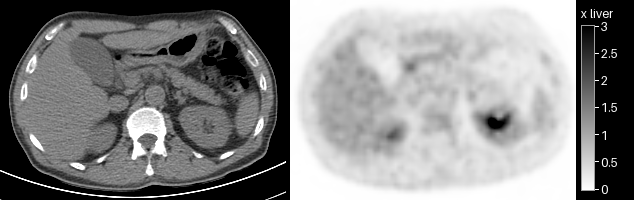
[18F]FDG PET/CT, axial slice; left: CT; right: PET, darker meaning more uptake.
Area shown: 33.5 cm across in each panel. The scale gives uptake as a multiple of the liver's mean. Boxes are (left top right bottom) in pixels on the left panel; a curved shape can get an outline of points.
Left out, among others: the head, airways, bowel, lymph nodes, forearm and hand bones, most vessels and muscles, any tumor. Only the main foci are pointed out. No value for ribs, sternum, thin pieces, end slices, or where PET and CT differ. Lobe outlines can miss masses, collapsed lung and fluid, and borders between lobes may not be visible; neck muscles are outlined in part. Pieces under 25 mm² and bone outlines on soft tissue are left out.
Abdomen.
| Structure | Location | Uptake |
|---|---|---|
| left adrenal gland | (174 90 186 103) | - |
| gallbladder | (70 38 111 82) | mean uptake 0.3 times the liver's |
| left kidney | (180 106 229 147) | mean uptake 1.4 times the liver's |
| right kidney | (92 124 115 151) | - |
| liver | (27 29 109 160) and (102 29 186 50) | here 1.0 times the whole liver's mean |
| pancreas | outline 162,67 177,70 185,78 206,85 223,101 214,103 202,100 182,87 176,87 and (125 72 138 78) | mean uptake 0.7 times the liver's |
| spleen | (235 93 257 135) | mean uptake 0.8 times the liver's |
| stomach | (125 29 206 65) | mean uptake 0.7 times the liver's |
| aorta | (144 85 164 105) | mean uptake 0.7 times the liver's |
| inferior vena cava | (109 96 128 111) | mean uptake 0.7 times the liver's |
| portal and splenic vein | (124 78 138 86) | - |
| left deep back muscles | (156 148 210 177) | mean uptake 0.4 times the liver's |
| right deep back muscles | (90 153 144 180) | mean uptake 0.4 times the liver's |
| right psoas | (123 131 125 138) | - |
| vertebrae (parts of two levels) | (127 108 166 158) and (152 147 160 153) and (138 148 143 154) and (146 165 152 174) | - |
| right ribs | (26 58 34 72) and (21 84 26 100) and (30 135 42 150) and (97 156 105 162) and (70 163 84 169) | - |
| left ribs | (248 51 257 65) and (260 76 265 89) and (255 118 262 134) and (220 152 233 158) and (193 152 201 157) | - |
Increased uptake in or close to the left kidney lies at (194 115 218 130); peak above 3 times the liver's mean, the top of the scale.